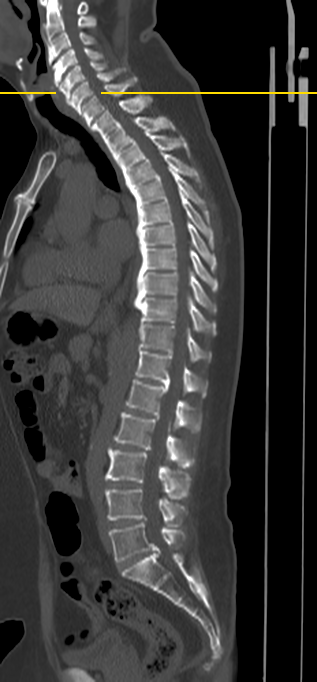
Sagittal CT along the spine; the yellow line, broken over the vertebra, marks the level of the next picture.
The line crosses the C6 vertebral body.
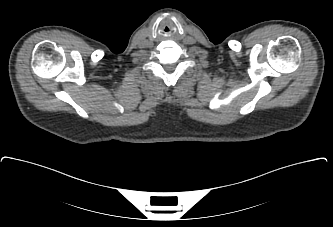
CT, axial slice, soft-tissue window.
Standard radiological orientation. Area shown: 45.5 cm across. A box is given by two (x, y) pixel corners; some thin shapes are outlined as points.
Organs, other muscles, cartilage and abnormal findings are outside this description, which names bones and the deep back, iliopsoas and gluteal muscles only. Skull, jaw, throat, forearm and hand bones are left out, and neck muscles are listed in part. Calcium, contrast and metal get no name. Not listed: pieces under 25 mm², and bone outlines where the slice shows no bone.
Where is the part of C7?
Outline (185, 61) (193, 61) (194, 64) (186, 66) (175, 84) (169, 85) (153, 70) (145, 70) (143, 67) (153, 62) (160, 65) (167, 74) (171, 74) (180, 63).
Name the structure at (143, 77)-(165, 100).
Right deep back muscles (part).
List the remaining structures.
Right clavicle: (91, 50)-(103, 62)
Left humerus: (267, 36)-(300, 72)
Part of C5: (161, 41)-(172, 46)
C6 vertebra: (150, 48)-(188, 62)
Left clavicle: (229, 40)-(240, 51)
Left deep back muscles (part): (174, 76)-(193, 101)
Left scapula: outline (257, 44) (261, 46) (257, 60) (260, 63) (267, 62) (280, 74) (266, 77) (270, 91) (259, 98) (253, 108) (246, 113) (240, 113) (240, 109) (253, 98) (256, 93) (255, 89) (241, 94) (226, 108) (211, 108) (210, 100) (215, 94) (239, 90) (251, 83) (252, 79) (248, 70) (250, 56)
Right scapula: (55, 51)-(84, 85) and outline (60, 91) (66, 91) (83, 109) (87, 116) (80, 115) (71, 104) (55, 94)
Right humerus: (32, 40)-(65, 77)